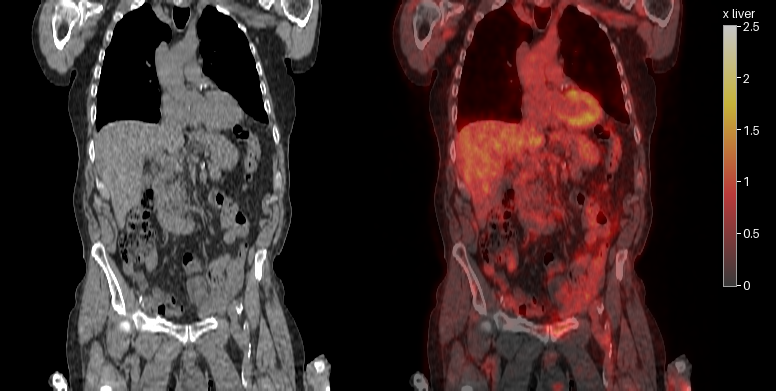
PET/CT with FDG, coronal reformat; CT on the left, PET fused with CT on the right.
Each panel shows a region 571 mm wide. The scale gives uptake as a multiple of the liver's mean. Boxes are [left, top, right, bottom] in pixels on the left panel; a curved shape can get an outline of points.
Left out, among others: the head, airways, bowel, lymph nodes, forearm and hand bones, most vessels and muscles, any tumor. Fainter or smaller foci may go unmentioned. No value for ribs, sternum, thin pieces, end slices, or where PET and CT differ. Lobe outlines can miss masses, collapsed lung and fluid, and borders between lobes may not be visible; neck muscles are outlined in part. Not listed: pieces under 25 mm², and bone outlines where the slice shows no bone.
The plane lies in the middle of the trunk.
Anatomy and uptake:
- Gallbladder: [140, 175, 150, 190]
- Liver: [95, 119, 183, 227]; mean uptake on this slice 1.0 times the whole liver's mean
- Right lower lobe: [97, 109, 115, 127]
- Right middle lobe: [97, 91, 159, 121]; mean uptake 0.3 times the liver's
- Left upper lobe: [198, 6, 267, 121]; mean uptake 0.2 times the liver's
- Right upper lobe: [98, 6, 169, 102]; mean uptake 0.2 times the liver's
- Pancreas: [161, 178, 186, 212] and [208, 163, 220, 180]; mean uptake 0.6 times the liver's
- Stomach: [197, 135, 239, 171]; mean uptake 0.9 times the liver's
- Myocardium: outline 216,88 218,91 227,91 228,94 232,94 242,109 242,118 233,127 208,127 207,124 201,124 196,118 196,113 197,116 202,116 203,119 206,119 207,122 212,122 213,125 227,125 228,122 233,121 236,109 227,96 204,96 206,91 215,91
- Right atrium: [161, 94, 194, 124]; mean uptake 0.7 times the liver's
- Left ventricle: [194, 97, 235, 124]; mean uptake 1.0 times the liver's
- Aorta: [168, 38, 197, 102]; mean uptake 0.8 times the liver's
- Left external iliac or femoral artery: [233, 300, 242, 315]
- Left femoral artery: [244, 322, 248, 334]
- Right external iliac artery: [140, 297, 144, 302]
- Left external iliac or femoral vein: [228, 307, 240, 337]
- Right external iliac or femoral vein: [143, 300, 149, 309]
- Inferior vena cava: [163, 119, 180, 130]
- Portal and splenic vein: [153, 150, 180, 171] and [200, 172, 205, 180]; mean uptake 0.7 times the liver's
- Pulmonary artery: [184, 63, 199, 83]; mean uptake 0.8 times the liver's
- Right gluteus medius: [78, 269, 98, 331]; mean uptake 0.2 times the liver's
- Left gluteus minimus: [262, 266, 265, 274]
- Right gluteus minimus: [98, 266, 108, 318]; mean uptake 0.3 times the liver's
- Left iliopsoas: [245, 266, 259, 327]; mean uptake 0.3 times the liver's
- Right iliopsoas: outline 110,266 115,266 123,281 131,288 137,303 133,312 129,312 127,309 127,303 116,281 116,275 113,274 and [110, 338, 127, 359]; mean uptake 0.2 times the liver's
- Left pubic bone: [189, 319, 216, 340]; mean uptake 1.0 times the liver's
- Left ilium: [255, 250, 265, 281]; mean uptake 0.5 times the liver's
- Right acetabulum and pubic bone: [132, 313, 186, 343]; mean uptake 0.2 times the liver's
- Right ilium: outline 94,244 101,244 103,247 107,265 114,275 123,300 124,315 123,312 117,312 116,309 113,309 112,294 110,293 106,272 94,259 91,252; mean uptake 0.3 times the liver's
- Right femur: [120, 319, 129, 331] and [100, 385, 112, 390]
- Left humerus: [281, 0, 311, 27]; mean uptake 0.2 times the liver's
- Right humerus: [53, 0, 79, 49]; mean uptake 0.1 times the liver's
- Left scapula: [260, 0, 274, 8]
- Right scapula: [78, 0, 101, 24]; mean uptake 0.3 times the liver's
- Vertebra: [173, 0, 180, 2]
- Right ribs: [131, 0, 143, 8] and [114, 13, 121, 21] and [107, 31, 111, 40] and [99, 50, 104, 62] and [94, 69, 100, 77] and [91, 84, 96, 96] and [91, 106, 96, 124] and [89, 141, 93, 162]
- Left ribs: [217, 6, 228, 15] and [238, 25, 245, 33] and [250, 44, 254, 55] and [257, 63, 261, 74] and [260, 84, 265, 93] and [265, 100, 269, 112] and [273, 125, 278, 143]